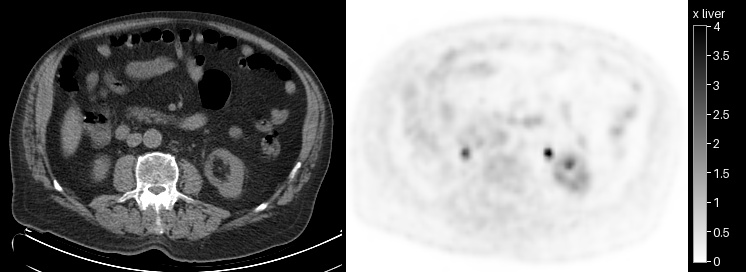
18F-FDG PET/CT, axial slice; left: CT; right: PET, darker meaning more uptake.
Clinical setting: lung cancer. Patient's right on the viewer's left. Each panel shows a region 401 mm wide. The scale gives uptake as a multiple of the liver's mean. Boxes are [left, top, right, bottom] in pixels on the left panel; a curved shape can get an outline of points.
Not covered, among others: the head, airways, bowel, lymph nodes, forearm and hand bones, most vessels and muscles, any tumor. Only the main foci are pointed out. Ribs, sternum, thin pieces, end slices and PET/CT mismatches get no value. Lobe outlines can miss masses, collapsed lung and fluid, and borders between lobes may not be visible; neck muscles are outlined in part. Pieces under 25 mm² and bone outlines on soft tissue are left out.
The slice passes through the abdomen.
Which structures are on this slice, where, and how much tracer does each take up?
Left kidney [205, 149, 243, 196]: mean uptake 1.2 times the liver's. The right kidney is at [93, 159, 109, 178]. Liver: [61, 110, 81, 154]. Pancreas: [134, 109, 159, 118]. The aorta is at [143, 128, 161, 148], mean uptake 0.9 times the liver's. Inferior vena cava at [127, 133, 141, 146]. The left deep back muscles are at [164, 205, 215, 238], mean uptake 0.4 times the liver's. Right deep back muscles [98, 204, 154, 234]: mean uptake 0.5 times the liver's. The left psoas is at [182, 162, 200, 194], mean uptake 0.3 times the liver's. Right psoas, [113, 156, 132, 189], mean uptake 0.5 times the liver's. The vertebrae (parts of two levels) are at [118, 153, 193, 209] and [144, 197, 154, 204] and [157, 197, 166, 204], mean uptake 0.8 times the liver's. Right rib at [55, 186, 60, 190]. The left rib is at [256, 204, 266, 210].
Increased uptake in or close to the left kidney lies at [198, 149, 205, 157] and [220, 160, 226, 168]; highest among them: peak above 4 times the liver's mean, the top of the scale.
There is also increased uptake at [116, 149, 122, 156] (peak uptake 2.9 times the liver's mean).